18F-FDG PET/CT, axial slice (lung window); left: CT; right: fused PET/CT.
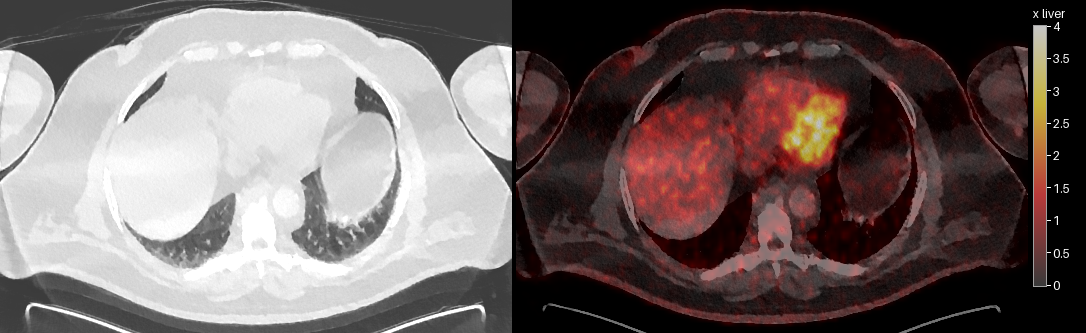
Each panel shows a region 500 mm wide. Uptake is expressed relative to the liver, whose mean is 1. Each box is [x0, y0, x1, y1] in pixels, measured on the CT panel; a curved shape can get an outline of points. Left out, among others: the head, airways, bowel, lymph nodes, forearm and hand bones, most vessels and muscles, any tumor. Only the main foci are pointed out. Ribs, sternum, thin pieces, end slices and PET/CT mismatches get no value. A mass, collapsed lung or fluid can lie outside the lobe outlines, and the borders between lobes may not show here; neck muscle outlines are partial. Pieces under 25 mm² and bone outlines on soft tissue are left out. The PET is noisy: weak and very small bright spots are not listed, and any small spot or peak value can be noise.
Lower chest and upper abdomen.
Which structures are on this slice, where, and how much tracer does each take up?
Structures:
- Liver: [110, 98, 221, 240]; here 0.9 times the whole liver's mean
- Lower lobe of the left lung: outline 399,168 400,187 389,221 369,246 344,260 324,261 305,252 293,240 292,231 304,223 305,217 302,179 312,171 317,170 323,193 321,217 330,227 346,228 364,219 376,218; about 0.3 x liver
- Lower lobe of the right lung: outline 232,193 234,210 228,237 214,255 198,266 169,266 147,252 130,232 161,244 182,239 206,218 216,202; about 0.3 x liver
- Middle lobe of the right lung: outline 161,75 163,75 162,83 158,85 158,88 144,98 137,105 137,108 127,114 136,96
- Upper lobe of the left lung: [356, 78, 387, 109]
- Spleen: [373, 159, 384, 174]
- Heart muscle: [268, 94, 331, 168]; about 2.9 x liver
- Right atrium: [224, 133, 253, 158]; about 0.8 x liver
- Right ventricle: [224, 77, 303, 144]; about 1.1 x liver
- Aorta: [273, 187, 300, 217]; about 0.6 x liver
- IVC: [226, 159, 248, 175]; about 0.8 x liver
- Left paraspinal muscles: [264, 263, 313, 290]; about 0.2 x liver
- Right paraspinal muscles: [209, 263, 256, 290]; about 0.3 x liver
- Sternum: [252, 50, 261, 55]
- Vertebrae (parts of two levels): [241, 204, 277, 246] and [227, 248, 292, 270] and [258, 264, 263, 276]; about 0.5 x liver
- Right ribs: [118, 83, 145, 122] and outline 106,169 110,177 111,192 116,202 117,216 122,230 118,227 107,201 106,189 104,188 104,171 and outline 226,254 229,254 224,266 208,275 194,279 182,279 178,275 196,270
- Left ribs: outline 374,82 384,89 393,102 399,117 399,127 395,124 385,100 377,92 and outline 406,173 410,177 407,198 400,215 391,227 400,188 405,181 and outline 289,254 316,262 344,266 347,270 340,275 318,272 303,264 295,263